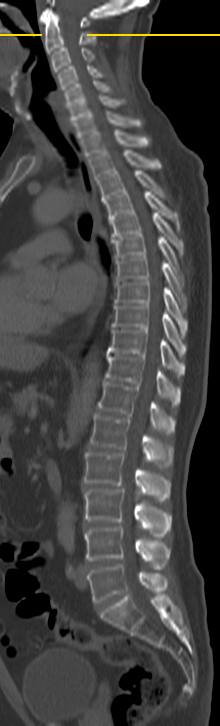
Sagittal CT along the spine; the yellow line, broken over the vertebra, marks the level of the next picture.
Level: C2.
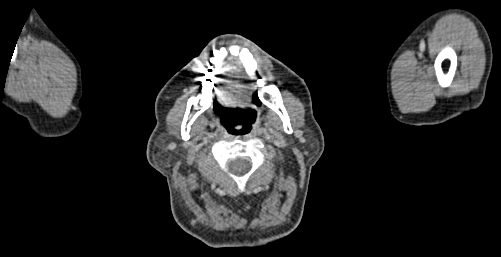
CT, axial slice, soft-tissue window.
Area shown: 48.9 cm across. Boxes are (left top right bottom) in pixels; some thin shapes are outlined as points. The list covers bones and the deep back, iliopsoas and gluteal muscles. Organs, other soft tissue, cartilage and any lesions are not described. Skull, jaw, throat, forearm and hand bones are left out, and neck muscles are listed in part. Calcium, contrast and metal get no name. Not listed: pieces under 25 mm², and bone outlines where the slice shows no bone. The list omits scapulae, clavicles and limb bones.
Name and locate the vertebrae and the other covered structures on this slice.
Anatomy:
C2 vertebra: (214 140 262 188)